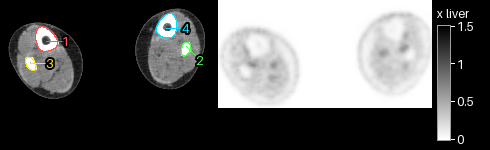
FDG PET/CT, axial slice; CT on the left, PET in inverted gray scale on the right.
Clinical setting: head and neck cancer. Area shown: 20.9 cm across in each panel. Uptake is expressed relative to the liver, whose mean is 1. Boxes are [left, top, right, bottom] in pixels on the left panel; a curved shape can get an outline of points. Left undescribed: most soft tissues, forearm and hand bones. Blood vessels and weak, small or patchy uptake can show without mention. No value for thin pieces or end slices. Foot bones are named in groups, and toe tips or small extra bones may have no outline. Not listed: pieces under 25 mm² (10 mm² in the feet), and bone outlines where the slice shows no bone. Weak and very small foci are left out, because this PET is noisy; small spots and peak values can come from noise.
The slice passes through the lower legs.
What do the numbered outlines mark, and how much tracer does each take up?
1: right tibia, mean uptake 0.2 times the liver's
2: left fibula
3: right fibula
4: left tibia, mean uptake 0.2 times the liver's